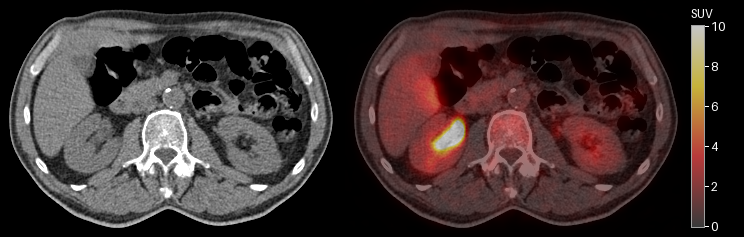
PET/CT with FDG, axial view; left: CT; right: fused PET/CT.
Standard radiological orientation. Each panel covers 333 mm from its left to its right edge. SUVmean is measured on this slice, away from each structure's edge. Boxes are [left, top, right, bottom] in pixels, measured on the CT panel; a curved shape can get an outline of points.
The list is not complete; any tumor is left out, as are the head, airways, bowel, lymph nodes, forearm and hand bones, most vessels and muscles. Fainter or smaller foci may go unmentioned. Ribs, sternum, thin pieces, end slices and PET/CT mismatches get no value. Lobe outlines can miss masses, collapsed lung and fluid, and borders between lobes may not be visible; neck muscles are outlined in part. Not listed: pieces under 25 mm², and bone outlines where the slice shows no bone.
The slice passes through the abdomen.
On this slice:
- Gallbladder: [73, 55, 92, 74]; mean SUV 2.0
- Left kidney: [221, 118, 280, 174]; mean SUV 2.0
- Right kidney: [64, 115, 118, 172]; mean SUV 3.1
- Liver: outline 98,28 122,35 155,35 158,38 129,47 102,46 92,55 73,56 73,66 83,73 94,107 73,125 57,154 44,154 34,135 33,124 34,98 42,73 79,33; mean SUV 1.8 away from the focus
- Pancreas: [130, 79, 158, 92]
- Aorta: [162, 87, 184, 107]; mean SUV 1.3
- IVC: [131, 99, 150, 112]
- Left paraspinal muscles: [175, 170, 249, 211]; mean SUV 0.7
- Right paraspinal muscles: [85, 173, 160, 211]; mean SUV 0.8
- Left psoas muscle: [190, 122, 215, 160]; mean SUV 0.8
- Right psoas muscle: [121, 122, 138, 158]; mean SUV 0.6
- Vertebrae (parts of two levels): [124, 110, 207, 175] and [175, 165, 181, 174]; mean SUV 2.2
- Right ribs: [31, 67, 37, 74] and [24, 107, 29, 121] and [36, 158, 46, 172] and [71, 185, 84, 189]
- Left ribs: [312, 102, 317, 120] and [293, 159, 304, 172] and [252, 185, 266, 189]
On PET there is increased uptake at [84, 116, 120, 157], in or next to the right kidney (peak above the display maximum of SUV 10).
There is a focus of increased uptake over the liver (SUV up to 4.4 here), at [82, 85, 92, 105].